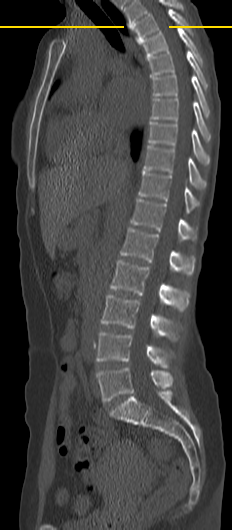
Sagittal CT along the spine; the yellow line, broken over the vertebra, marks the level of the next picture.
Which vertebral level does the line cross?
The line crosses the T4 vertebral body.
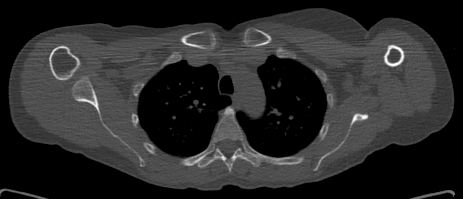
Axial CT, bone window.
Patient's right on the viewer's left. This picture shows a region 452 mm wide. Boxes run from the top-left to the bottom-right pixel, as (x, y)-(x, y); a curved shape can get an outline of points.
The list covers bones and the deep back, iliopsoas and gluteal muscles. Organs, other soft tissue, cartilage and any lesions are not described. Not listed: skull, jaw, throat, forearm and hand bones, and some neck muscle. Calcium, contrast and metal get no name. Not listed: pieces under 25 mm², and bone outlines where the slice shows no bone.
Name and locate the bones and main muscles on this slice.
T4 at (214, 108)-(242, 141) and (226, 162)-(231, 170). The part of T5 is at (231, 148)-(259, 166) and (199, 148)-(225, 167). Left rib 1: (277, 48)-(294, 58). Left rib 2: (316, 70)-(327, 81). The left rib 3 is at (328, 94)-(333, 105). Left rib 4: (320, 123)-(328, 139). Left rib 5 at outline (243, 138) (252, 149) (264, 156) (278, 159) (302, 157) (302, 159) (294, 164) (260, 161) (245, 152) (241, 143). Right rib 1: (162, 53)-(181, 65). The right rib 2 is at (134, 83)-(144, 96). Right rib 3: (132, 114)-(137, 125). Right rib 4: (143, 143)-(154, 153). Right rib 5: (180, 139)-(215, 166). Left clavicle at (244, 29)-(272, 47). Right clavicle: (179, 32)-(215, 50). Left humerus: (383, 44)-(404, 66). Right humerus at (49, 45)-(80, 81). Left scapula: (315, 112)-(367, 168). Right scapula: outline (83, 77) (89, 79) (95, 91) (103, 122) (141, 157) (142, 165) (137, 155) (103, 125) (92, 105) (75, 99) (72, 87). Left paraspinal muscles: (234, 160)-(254, 175). Right paraspinal muscles at (200, 160)-(225, 176).